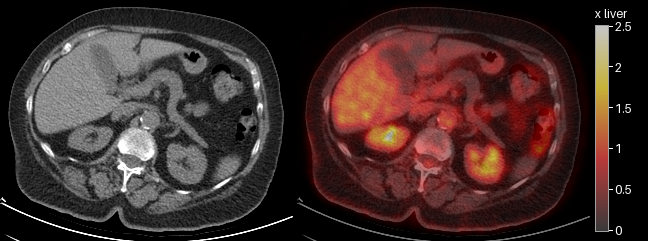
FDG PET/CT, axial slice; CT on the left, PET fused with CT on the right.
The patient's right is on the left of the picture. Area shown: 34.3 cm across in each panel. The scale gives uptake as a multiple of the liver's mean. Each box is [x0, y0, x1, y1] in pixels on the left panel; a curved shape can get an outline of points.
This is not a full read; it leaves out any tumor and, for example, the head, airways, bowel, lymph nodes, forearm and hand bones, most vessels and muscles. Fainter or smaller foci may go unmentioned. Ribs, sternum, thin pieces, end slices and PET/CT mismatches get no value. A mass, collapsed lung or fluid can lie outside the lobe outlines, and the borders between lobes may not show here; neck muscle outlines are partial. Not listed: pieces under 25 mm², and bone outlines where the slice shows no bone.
Abdomen.
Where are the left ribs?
At [257, 104, 262, 112] and [253, 140, 259, 152] and [214, 179, 229, 188] and [178, 190, 189, 193].
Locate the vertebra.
At [118, 139, 153, 160] and outline 120,162 129,169 142,168 139,173 134,172 129,175 125,182 124,191 121,190 124,182 124,172 118,167.
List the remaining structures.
Stomach: [179, 48, 206, 73]; mean uptake 0.6 times the liver's
Pancreas: outline 158,69 174,71 179,75 184,97 176,102 175,110 207,146 200,145 168,115 170,87 167,84 162,81 153,87 138,84; mean uptake 0.4 times the liver's
Portal and splenic vein: [125, 84, 151, 95]
Liver: [35, 33, 185, 133]; mean uptake on this slice 1.0 times the whole liver's mean
Gallbladder: [90, 44, 117, 86]; mean uptake 0.4 times the liver's
Spleen: [214, 157, 239, 179]
Aorta: [140, 111, 160, 128]; mean uptake 1.0 times the liver's
Inferior vena cava: [113, 102, 135, 116]; mean uptake 0.9 times the liver's
Right ribs: [64, 44, 69, 51] and [43, 60, 49, 71] and [26, 96, 31, 111] and [41, 143, 52, 155] and [69, 157, 76, 161]
Right psoas: [110, 146, 113, 151]
Right kidney: [68, 125, 112, 151]; mean uptake 1.2 times the liver's
Left deep back muscles: [129, 178, 177, 211]; mean uptake 0.3 times the liver's
Left kidney: [167, 143, 206, 183]; mean uptake 1.2 times the liver's
Right deep back muscles: [65, 167, 119, 196]; mean uptake 0.4 times the liver's
Increased uptake in or close to the right kidney lies at [87, 130, 96, 141]; peak above 2.5 times the liver's mean, the top of the scale.